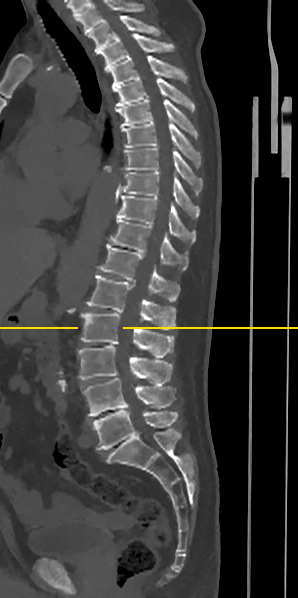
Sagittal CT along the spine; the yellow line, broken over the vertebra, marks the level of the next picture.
The line runs through the body of L2.
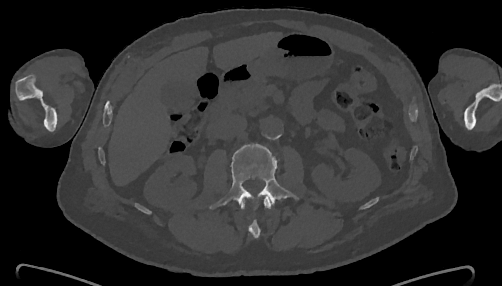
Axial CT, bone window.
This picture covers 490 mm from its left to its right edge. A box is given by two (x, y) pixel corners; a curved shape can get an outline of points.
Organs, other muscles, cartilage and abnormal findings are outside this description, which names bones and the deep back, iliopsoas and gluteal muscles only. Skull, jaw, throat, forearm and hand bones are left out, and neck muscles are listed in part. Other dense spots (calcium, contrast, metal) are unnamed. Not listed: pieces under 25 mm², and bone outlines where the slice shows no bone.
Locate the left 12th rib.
At (359, 198)-(378, 209).
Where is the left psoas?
At (282, 147)-(303, 187).
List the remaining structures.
Right 11th rib: (97, 147)-(104, 164)
Right humerus: (16, 72)-(58, 132)
Right deep back muscles: (174, 208)-(249, 250)
Right psoas: (204, 151)-(226, 193)
Left 11th rib: (410, 147)-(417, 160)
Left humerus: outline (492, 80) (501, 81) (501, 99) (483, 97) (474, 112) (476, 125) (467, 131) (464, 110) (474, 102) (478, 90)
Right 12th rib: (134, 204)-(150, 214)
L2 vertebra: outline (248, 144) (263, 145) (275, 156) (277, 167) (273, 177) (282, 188) (298, 198) (285, 197) (273, 204) (266, 193) (259, 195) (265, 186) (264, 179) (250, 177) (241, 182) (250, 197) (242, 198) (240, 204) (237, 200) (230, 200) (210, 209) (210, 205) (223, 198) (233, 183) (231, 158) (234, 151)
Right 10th rib: (102, 104)-(112, 126)
Part of L1: (248, 219)-(260, 237) and (264, 196)-(270, 207)
Left deep back muscles: (264, 202)-(334, 249)
Left 10th rib: (408, 110)-(417, 121)